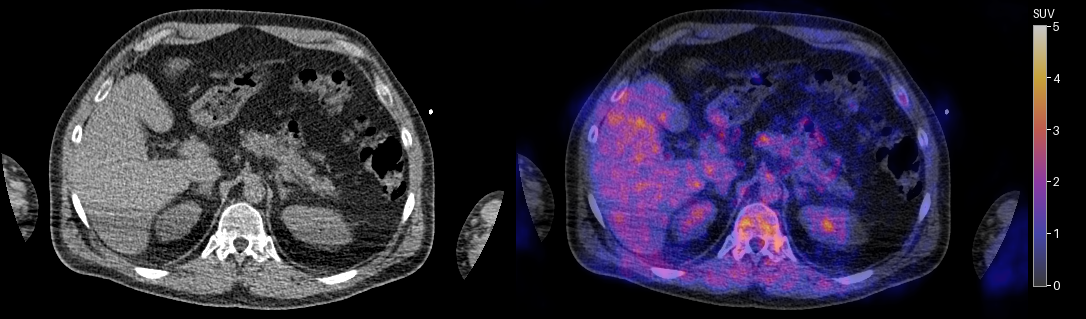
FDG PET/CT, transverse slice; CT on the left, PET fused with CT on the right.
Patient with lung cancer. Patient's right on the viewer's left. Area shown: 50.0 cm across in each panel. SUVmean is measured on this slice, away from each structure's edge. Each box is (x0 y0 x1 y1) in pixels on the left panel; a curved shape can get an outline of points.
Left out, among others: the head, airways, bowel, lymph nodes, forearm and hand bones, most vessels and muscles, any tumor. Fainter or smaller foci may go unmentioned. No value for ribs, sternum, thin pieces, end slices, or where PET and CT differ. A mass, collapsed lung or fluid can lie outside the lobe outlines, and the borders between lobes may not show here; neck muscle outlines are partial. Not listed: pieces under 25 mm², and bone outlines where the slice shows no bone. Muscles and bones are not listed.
Abdominal level.
Left adrenal gland at (277 180 291 198). Right adrenal gland at (195 184 213 196). Left kidney, (281 205 351 246), SUVmean 1.4, below the liver. Right kidney, (155 202 200 241), SUVmean 1.7, similar to the liver. Liver (74 73 203 253) and (169 59 187 70): SUVmean 1.7. Pancreas, outline 249,130 270,134 293,147 318,176 331,180 336,193 314,192 307,184 298,183 273,156 243,146 241,131, SUVmean 1.4, below the liver. The stomach is at (189 70 267 124), SUVmean 0.7, below the liver. Aorta, (243 180 265 203), SUVmean 1.5, similar to the liver. Inferior vena cava (191 157 220 184): SUVmean 1.5, similar to the liver. Portal and splenic vein, (180 140 207 156) and (277 165 293 179), SUVmean 0.9, below the liver.